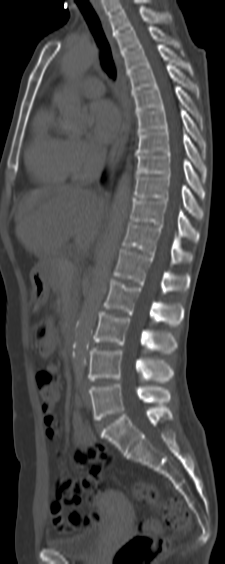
CT, curved sagittal reformat along the spine, bone window.
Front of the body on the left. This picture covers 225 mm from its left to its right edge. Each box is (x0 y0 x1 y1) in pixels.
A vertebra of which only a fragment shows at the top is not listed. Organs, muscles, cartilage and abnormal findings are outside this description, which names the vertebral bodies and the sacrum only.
The vertebral bodies shown are:
- T1: (103 0 118 11) (cut by the top edge)
- T2: (111 13 127 30)
- T3: (116 30 137 49)
- T4: (124 49 146 69)
- T5: (130 69 155 89)
- T6: (134 89 160 110)
- T7: (137 111 165 131)
- T8: (139 132 168 152)
- T9: (137 156 169 173)
- T10: (135 177 168 197)
- T11: (131 201 163 224)
- T12: (125 226 159 251)
- L1: (116 252 150 281)
- L2: (107 282 138 310)
- L3: (95 315 127 341)
- L4: (89 351 121 377)
- L5: (91 385 123 417)
- Sacrum and coccyx: (101 408 208 542)